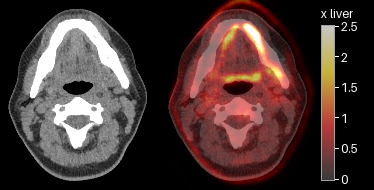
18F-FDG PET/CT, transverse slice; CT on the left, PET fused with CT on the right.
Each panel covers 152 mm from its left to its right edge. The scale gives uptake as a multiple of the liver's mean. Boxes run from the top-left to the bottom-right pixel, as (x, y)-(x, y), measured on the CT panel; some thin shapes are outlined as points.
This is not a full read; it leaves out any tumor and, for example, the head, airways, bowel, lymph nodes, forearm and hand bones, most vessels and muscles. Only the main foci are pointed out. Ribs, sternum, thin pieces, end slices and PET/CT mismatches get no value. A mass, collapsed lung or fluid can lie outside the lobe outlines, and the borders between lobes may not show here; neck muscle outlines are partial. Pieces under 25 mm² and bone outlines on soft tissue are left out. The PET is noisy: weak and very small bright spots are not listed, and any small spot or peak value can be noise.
Level of the upper cervical spine.
Cervical vertebrae (parts of two levels) (54, 98)-(101, 123) and (63, 123)-(91, 147): mean uptake 0.7 times the liver's.
Focal uptake at the level of the upper neck, over 4 cm in front of the spine, at (83, 23)-(103, 53): peak above 2.5 times the liver's mean, the top of the scale. Focal uptake at the level of the upper neck, over 4 cm in front of the spine, near the midline, at (63, 25)-(77, 48): peak uptake 2.2 times the liver's mean. Focal uptake at the level of the upper neck, left of the midline, in front of the spine, at (107, 67)-(122, 78): peak uptake 2.1 times the liver's mean. There is a focus of increased uptake at the level of the upper neck, near the midline, in front of the spine (peak uptake 2.1 times the liver's mean), at (65, 73)-(100, 81).